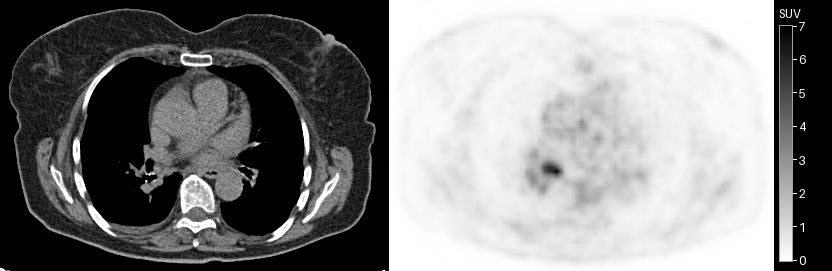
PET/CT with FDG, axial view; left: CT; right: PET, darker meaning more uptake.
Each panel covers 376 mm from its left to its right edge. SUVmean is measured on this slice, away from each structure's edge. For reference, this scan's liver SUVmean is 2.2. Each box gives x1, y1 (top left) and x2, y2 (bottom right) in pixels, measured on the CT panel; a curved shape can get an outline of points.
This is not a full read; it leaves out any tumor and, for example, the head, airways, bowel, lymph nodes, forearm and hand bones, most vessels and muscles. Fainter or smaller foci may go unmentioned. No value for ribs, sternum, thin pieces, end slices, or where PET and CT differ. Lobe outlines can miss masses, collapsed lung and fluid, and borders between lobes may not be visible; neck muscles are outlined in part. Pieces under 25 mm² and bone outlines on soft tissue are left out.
Thoracic level.
[{"structure": "lower lobe of the left lung", "location": "x1=221 y1=168 x2=301 y2=233", "uptake": "mean SUV 0.4, well below the liver"}, {"structure": "lower lobe of the right lung", "location": "x1=81 y1=139 x2=181 y2=224 and x1=146 y1=161 x2=151 y2=171 and x1=143 y1=175 x2=155 y2=180", "uptake": "mean SUV 0.5, well below the liver"}, {"structure": "middle lobe of the right lung", "location": "x1=82 y1=99 x2=124 y2=157 and x1=135 y1=121 x2=148 y2=144", "uptake": "mean SUV 0.4, well below the liver"}, {"structure": "upper lobe of the left lung", "location": "x1=210 y1=65 x2=303 y2=172", "uptake": "mean SUV 0.5, well below the liver"}, {"structure": "upper lobe of the right lung", "location": "x1=92 y1=58 x2=181 y2=140", "uptake": "mean SUV 0.3, well below the liver"}, {"structure": "left atrium", "location": "x1=193 y1=141 x2=224 y2=163"}, {"structure": "aorta", "location": "x1=153 y1=98 x2=194 y2=134 and x1=215 y1=171 x2=243 y2=201", "uptake": "mean SUV 1.5, below the liver"}, {"structure": "right ventricular outflow tract where it becomes the main pulmonary artery", "location": "x1=193 y1=79 x2=228 y2=120", "uptake": "mean SUV 1.4, below the liver"}, {"structure": "left paraspinal muscles", "location": "x1=201 y1=230 x2=232 y2=246", "uptake": "mean SUV 0.6"}, {"structure": "right paraspinal muscles", "location": "x1=158 y1=228 x2=191 y2=246", "uptake": "mean SUV 0.7"}, {"structure": "left scapula", "location": "x1=305 y1=175 x2=338 y2=220"}, {"structure": "right scapula", "location": "x1=52 y1=168 x2=71 y2=201"}, {"structure": "sternum", "location": "x1=179 y1=53 x2=212 y2=65"}, {"structure": "vertebrae (parts of two levels)", "location": "x1=181 y1=176 x2=214 y2=212 and x1=172 y1=218 x2=215 y2=232 and x1=193 y1=239 x2=197 y2=246", "uptake": "mean SUV 2.1"}, {"structure": "right ribs", "location": "x1=82 y1=67 x2=111 y2=109 and x1=73 y1=139 x2=80 y2=163 and x1=75 y1=173 x2=84 y2=197 and x1=88 y1=207 x2=115 y2=235"}, {"structure": "left ribs", "location": "x1=302 y1=122 x2=308 y2=154 and x1=304 y1=167 x2=311 y2=184 and x1=298 y1=191 x2=308 y2=209 and x1=267 y1=219 x2=292 y2=241"}]
A focus of increased uptake lies in the chest, right of the midline, next to the lower lobe of the right lung, at x1=152 y1=161 x2=173 y2=177; SUV up to 6.9 here.